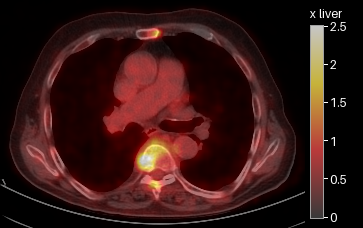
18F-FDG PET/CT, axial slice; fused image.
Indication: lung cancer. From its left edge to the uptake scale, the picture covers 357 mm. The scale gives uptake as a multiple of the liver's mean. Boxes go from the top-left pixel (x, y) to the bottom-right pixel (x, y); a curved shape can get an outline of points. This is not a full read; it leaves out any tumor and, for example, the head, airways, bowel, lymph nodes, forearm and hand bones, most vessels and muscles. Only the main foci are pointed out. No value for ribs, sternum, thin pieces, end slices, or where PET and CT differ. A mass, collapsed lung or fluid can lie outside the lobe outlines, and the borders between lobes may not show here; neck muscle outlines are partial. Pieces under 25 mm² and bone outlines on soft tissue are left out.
The slice passes through the chest.
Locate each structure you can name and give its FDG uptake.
The left lower lobe is at (180, 136) to (246, 189), mean uptake 0.2 times the liver's. The right lower lobe is at (78, 133) to (146, 190), mean uptake 0.3 times the liver's. Left upper lobe (164, 33) to (252, 153): mean uptake 0.2 times the liver's. The right upper lobe is at (51, 39) to (141, 178), mean uptake 0.2 times the liver's. Aorta (124, 53) to (156, 84) and (173, 136) to (197, 159): mean uptake 0.7 times the liver's. Pulmonary artery (119, 61) to (182, 119) and (199, 125) to (208, 137): mean uptake 0.7 times the liver's. Left deep back muscles (161, 186) to (192, 204): mean uptake 0.5 times the liver's. Right deep back muscles, (124, 185) to (152, 200), mean uptake 0.4 times the liver's. Left scapula at outline (275, 140) (278, 140) (278, 145) (274, 152) (253, 171) (252, 168) (263, 158) (268, 147). The right scapula is at outline (28, 145) (35, 147) (43, 154) (47, 164) (57, 172) (56, 175) (38, 158) (29, 153) (27, 150). Sternum at (136, 28) to (158, 39). Vertebrae (parts of three levels) (142, 145) to (174, 171) and (164, 175) to (172, 178) and (141, 178) to (173, 188) and (153, 188) to (159, 197): mean uptake 0.9 times the liver's away from the focus. Right ribs: (48, 64) to (59, 86) and (44, 110) to (51, 134) and (51, 150) to (64, 172) and (72, 181) to (96, 199). The left ribs are at (237, 60) to (249, 77) and (252, 99) to (260, 118) and (251, 131) to (259, 153) and (233, 162) to (249, 190) and outline (175, 169) (190, 184) (205, 191) (217, 193) (217, 196) (207, 197) (187, 190) (175, 176).
A focus of increased uptake lies at the edge of the spine, at (137, 151) to (153, 169); peak over 2.5 x liver, where the scale ends. There is a focus of increased uptake in the chest, near the midline, next to the spine (peak uptake 1.7 times the liver's mean), at (145, 140) to (165, 149). At the edge of a vertebra, degenerative change or muscle can take up FDG; infection, inflammation or a tumor can look the same.